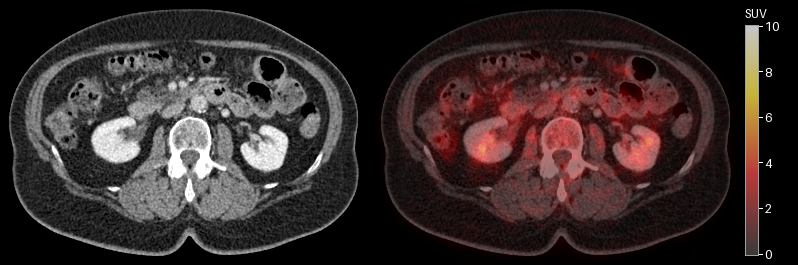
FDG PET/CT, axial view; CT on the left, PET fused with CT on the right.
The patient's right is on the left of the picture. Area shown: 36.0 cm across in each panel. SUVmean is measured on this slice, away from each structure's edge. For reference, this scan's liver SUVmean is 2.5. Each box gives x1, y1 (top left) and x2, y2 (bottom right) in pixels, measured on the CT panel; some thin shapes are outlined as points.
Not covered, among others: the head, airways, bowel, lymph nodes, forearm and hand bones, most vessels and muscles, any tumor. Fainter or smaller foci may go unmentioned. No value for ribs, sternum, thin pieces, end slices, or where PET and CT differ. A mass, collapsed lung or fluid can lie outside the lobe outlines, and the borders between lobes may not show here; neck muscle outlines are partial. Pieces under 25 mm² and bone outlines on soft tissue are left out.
Abdomen.
On this slice:
Left kidney: x1=241 y1=125 x2=288 y2=170; SUVmean about 3.0, above the liver
Right kidney: x1=92 y1=117 x2=138 y2=162; SUVmean about 2.5, similar to the liver
Pancreas: x1=150 y1=92 x2=171 y2=108
Aorta: x1=190 y1=95 x2=206 y2=111; SUVmean about 2.0, below the liver
Inferior vena cava: x1=163 y1=103 x2=183 y2=117
Left deep back muscles: x1=198 y1=172 x2=254 y2=217; SUVmean about 0.9
Right deep back muscles: x1=123 y1=174 x2=182 y2=216; SUVmean about 0.9
Left psoas: x1=216 y1=125 x2=231 y2=159; SUVmean about 1.8
Right psoas: x1=152 y1=129 x2=165 y2=160; SUVmean about 2.5
Vertebrae (parts of two levels): x1=167 y1=117 x2=225 y2=176 and x1=175 y1=166 x2=183 y2=176 and x1=196 y1=168 x2=202 y2=176 and x1=186 y1=181 x2=194 y2=199; SUVmean about 2.7
Right ribs: x1=52 y1=146 x2=61 y2=162 and x1=109 y1=186 x2=118 y2=190
Left ribs: x1=309 y1=152 x2=322 y2=171 and x1=266 y1=182 x2=277 y2=187
Increased uptake in or close to the left kidney lies at x1=272 y1=139 x2=279 y2=145; peak SUV 4.7 in this picture. Increased uptake in or close to the right kidney lies at x1=106 y1=144 x2=113 y2=154; peak SUV 5.3 in this picture.